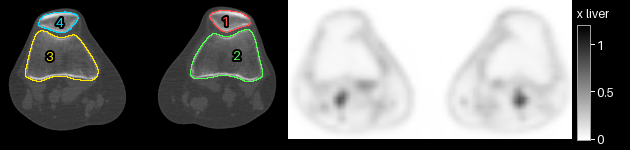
PET/CT with FDG, transverse slice (bone window); CT on the left, PET in inverted gray scale on the right.
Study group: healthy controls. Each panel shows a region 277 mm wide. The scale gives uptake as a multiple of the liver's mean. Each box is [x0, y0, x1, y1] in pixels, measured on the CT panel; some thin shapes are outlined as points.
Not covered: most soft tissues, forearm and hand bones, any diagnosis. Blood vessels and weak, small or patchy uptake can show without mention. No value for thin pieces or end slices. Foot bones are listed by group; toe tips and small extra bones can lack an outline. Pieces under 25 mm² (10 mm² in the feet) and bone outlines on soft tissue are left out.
Level of the knees.
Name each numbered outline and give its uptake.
1: left patella, mean uptake 0.1 times the liver's
2: left femur, mean uptake 0.1 times the liver's
3: right femur, mean uptake 0.1 times the liver's
4: right patella, mean uptake 0.1 times the liver's